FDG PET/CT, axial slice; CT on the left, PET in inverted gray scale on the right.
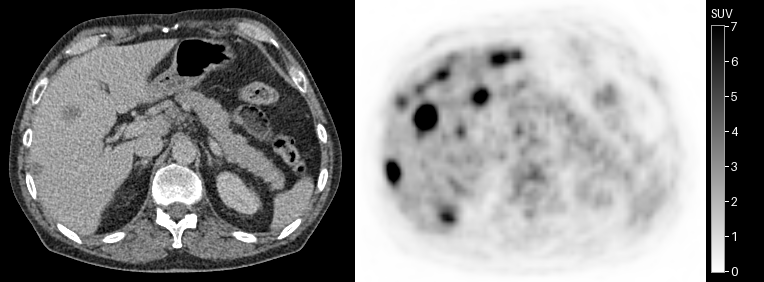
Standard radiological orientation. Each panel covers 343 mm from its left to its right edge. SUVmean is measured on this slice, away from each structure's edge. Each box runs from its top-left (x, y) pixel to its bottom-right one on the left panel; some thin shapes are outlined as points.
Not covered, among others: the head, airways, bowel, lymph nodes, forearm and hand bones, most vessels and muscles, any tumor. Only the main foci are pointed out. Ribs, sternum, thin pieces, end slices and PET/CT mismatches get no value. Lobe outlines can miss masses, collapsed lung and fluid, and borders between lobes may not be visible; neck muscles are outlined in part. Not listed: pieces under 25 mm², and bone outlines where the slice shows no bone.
Abdominal level.
Outlined structures:
Left adrenal gland: (204, 150) to (219, 166)
Right adrenal gland: (135, 157) to (151, 168)
Left kidney: (217, 172) to (259, 213); SUVmean 2.0, similar to the liver
Liver: (31, 38) to (177, 234); SUVmean 2.2
Pancreas: outline (189, 90) (216, 101) (228, 113) (234, 134) (245, 138) (249, 146) (264, 153) (284, 173) (284, 185) (272, 188) (253, 172) (228, 160) (197, 112) (178, 100) (180, 93); SUVmean 2.4, similar to the liver
Spleen: (269, 175) to (313, 229); SUVmean 2.0, similar to the liver
Stomach: (154, 36) to (237, 96); SUVmean 1.1; in or next to it: peak SUV 6.1 in this picture
Aorta: (172, 140) to (196, 163); SUVmean 1.9, similar to the liver
Inferior vena cava: (134, 135) to (162, 156); SUVmean 1.9, similar to the liver
Portal and splenic vein: (120, 121) to (145, 139) and (209, 140) to (222, 157)
Left deep back muscles: (184, 224) to (242, 257); SUVmean 0.8
Right deep back muscles: (109, 224) to (170, 257); SUVmean 0.9
Vertebrae (parts of two levels): (152, 165) to (200, 204) and (156, 209) to (168, 221) and (187, 214) to (195, 224) and (158, 218) to (194, 247); SUVmean 3.1
Right ribs: (32, 80) to (46, 103) and (23, 130) to (31, 146) and (26, 175) to (36, 199) and (58, 224) to (80, 243) and (104, 232) to (123, 242)
Left ribs: (294, 73) to (305, 91) and (318, 124) to (327, 142) and (318, 169) to (327, 191) and (278, 220) to (299, 239) and (232, 232) to (254, 240)
There is increased uptake at (57, 101) to (83, 137), (133, 50) to (163, 67), (30, 159) to (46, 186), (115, 86) to (132, 106), (74, 65) to (95, 82) and (84, 207) to (100, 223) (highest among them: peak above SUV 7, the top of the scale).